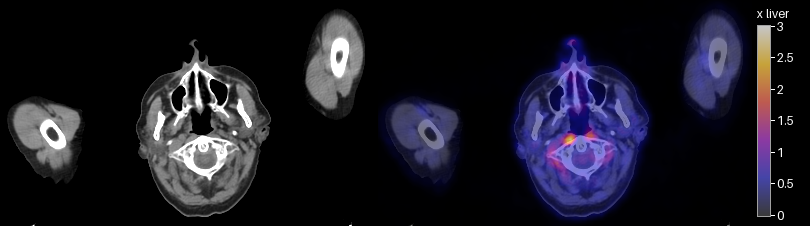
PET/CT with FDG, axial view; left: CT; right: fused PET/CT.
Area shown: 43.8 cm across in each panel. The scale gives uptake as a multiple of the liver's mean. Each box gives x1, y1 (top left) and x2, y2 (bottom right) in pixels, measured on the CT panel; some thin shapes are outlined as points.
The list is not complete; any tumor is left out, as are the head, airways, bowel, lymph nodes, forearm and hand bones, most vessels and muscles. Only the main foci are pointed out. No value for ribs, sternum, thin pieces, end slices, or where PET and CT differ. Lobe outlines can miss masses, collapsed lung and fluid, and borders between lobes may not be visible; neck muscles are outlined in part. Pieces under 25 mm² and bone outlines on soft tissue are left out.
Level of the upper cervical spine.
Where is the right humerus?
At x1=40 y1=120 x2=65 y2=148.
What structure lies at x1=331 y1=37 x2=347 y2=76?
Left humerus.
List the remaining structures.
Cervical vertebrae (parts of two levels): outline 202,136 222,139 236,147 227,145 226,154 219,158 209,141 196,143 191,160 197,168 208,170 217,163 222,164 210,177 189,168 181,155 178,156 179,159 170,156 and x1=198 y1=141 x2=208 y2=151
There is a focus of increased uptake at the level of the upper neck, right of the midline, next to the spine (up to 2.7 x liver), at x1=185 y1=134 x2=196 y2=143. Uptake next to a vertebra can come from degenerative change or muscle, though infection, inflammation or a tumor can look alike.